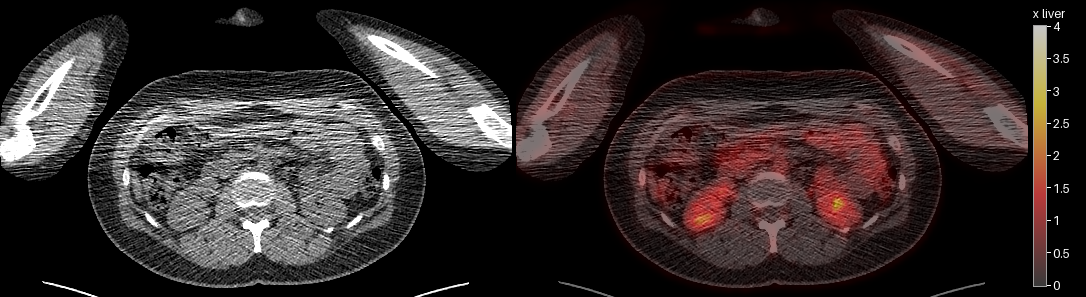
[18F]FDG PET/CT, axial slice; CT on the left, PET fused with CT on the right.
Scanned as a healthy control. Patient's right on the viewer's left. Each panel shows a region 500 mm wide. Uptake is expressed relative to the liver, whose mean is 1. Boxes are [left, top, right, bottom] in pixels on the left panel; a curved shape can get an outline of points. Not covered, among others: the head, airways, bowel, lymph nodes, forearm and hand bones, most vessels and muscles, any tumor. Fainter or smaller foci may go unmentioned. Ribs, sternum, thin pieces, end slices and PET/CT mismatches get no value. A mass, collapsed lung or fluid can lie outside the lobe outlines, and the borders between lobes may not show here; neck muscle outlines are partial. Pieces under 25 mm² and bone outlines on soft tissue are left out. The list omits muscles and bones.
Abdominal level.
| Structure | Location | Uptake |
|---|---|---|
| left kidney | [301, 187, 347, 226] | mean uptake 1.2 times the liver's |
| right kidney | [167, 184, 212, 230] | mean uptake 1.3 times the liver's |
| liver | [130, 158, 142, 203] | - |
| aorta | [258, 158, 272, 172] | - |
| inferior vena cava | [221, 161, 238, 178] | - |
On PET there is increased uptake at [317, 199, 326, 209], in or next to the left kidney (peak uptake 2.8 times the liver's mean). On PET there is increased uptake at [182, 216, 190, 221], in or next to the right kidney (peak uptake 2.2 times the liver's mean).